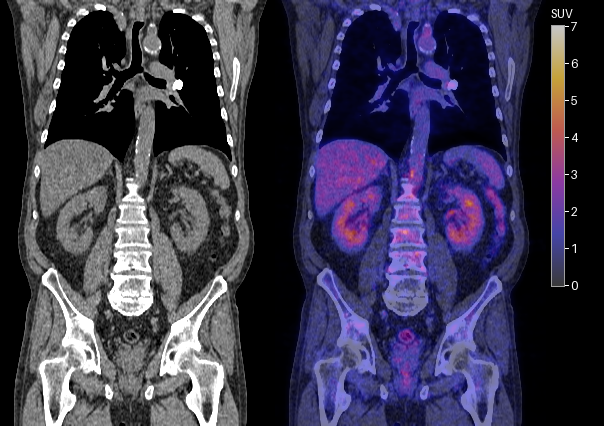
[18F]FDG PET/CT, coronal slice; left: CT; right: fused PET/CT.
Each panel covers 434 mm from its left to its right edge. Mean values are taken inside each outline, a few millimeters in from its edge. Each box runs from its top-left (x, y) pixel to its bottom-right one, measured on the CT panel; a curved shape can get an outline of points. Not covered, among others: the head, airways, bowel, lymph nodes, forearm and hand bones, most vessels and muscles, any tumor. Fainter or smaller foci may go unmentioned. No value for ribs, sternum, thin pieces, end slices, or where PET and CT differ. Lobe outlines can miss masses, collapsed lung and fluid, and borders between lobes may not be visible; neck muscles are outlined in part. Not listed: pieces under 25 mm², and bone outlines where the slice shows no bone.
The plane lies in the middle of the trunk.
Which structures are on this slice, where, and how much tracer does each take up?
The left adrenal gland is at (160, 173) to (165, 177). Right adrenal gland at (106, 167) to (112, 175). The left kidney is at (170, 186) to (209, 250), SUVmean 2.8. The right kidney is at (56, 186) to (106, 252), SUVmean 2.7. The liver is at (40, 141) to (112, 217), SUVmean 2.3. Left lower lobe, (154, 92) to (230, 159), SUVmean 0.3. Right lower lobe (45, 86) to (133, 159): SUVmean 0.4. The left upper lobe is at (158, 11) to (218, 100), SUVmean 0.4. Right upper lobe (59, 11) to (124, 91): SUVmean 0.4. The spleen is at (168, 146) to (228, 189), SUVmean 1.8. Right thyroid lobe at (130, 9) to (133, 16). The left atrium is at (136, 92) to (144, 102). Aorta, (134, 105) to (155, 183) and (142, 38) to (160, 52), SUVmean 1.6. Pulmonary artery (151, 64) to (181, 89): SUVmean 1.9. Left gluteus medius (212, 293) to (230, 354): SUVmean 0.8. The right gluteus medius is at (29, 287) to (49, 359), SUVmean 0.8. Left gluteus minimus, (200, 306) to (213, 356), SUVmean 0.7. Right gluteus minimus (43, 295) to (65, 354): SUVmean 0.8. The left iliopsoas is at outline (151, 210) (155, 214) (160, 232) (166, 236) (171, 246) (178, 265) (180, 284) (176, 307) (181, 306) (187, 298) (199, 291) (207, 281) (210, 281) (210, 286) (205, 296) (193, 309) (177, 320) (170, 318) (170, 312) (156, 282) (153, 260) (154, 242) (150, 234), SUVmean 0.8. The right iliopsoas is at outline (109, 214) (112, 214) (112, 241) (106, 279) (101, 285) (94, 302) (94, 312) (91, 316) (87, 316) (79, 311) (65, 294) (60, 278) (66, 281) (76, 293) (85, 294) (84, 272) (87, 259), SUVmean 0.8. Left ilium and acetabulum outline (219, 274) (225, 281) (226, 288) (222, 294) (214, 298) (200, 319) (196, 332) (197, 342) (200, 345) (199, 350) (194, 350) (193, 352) (186, 350) (176, 354) (174, 361) (179, 371) (175, 374) (170, 374) (169, 372) (159, 374) (164, 347) (173, 323) (200, 303) (206, 296) (215, 276): SUVmean 1.3. Left inferior pubic (ischiopubic) ramus and ischium: (145, 385) to (153, 399). Right ilium and acetabulum outline (51, 266) (56, 270) (61, 290) (65, 296) (79, 312) (92, 321) (92, 333) (94, 334) (99, 357) (99, 374) (94, 371) (86, 372) (83, 369) (85, 360) (90, 357) (87, 354) (73, 346) (72, 348) (71, 346) (66, 346) (62, 342) (66, 331) (65, 315) (58, 298) (43, 284) (42, 280) (43, 274): SUVmean 1.3. Right inferior pubic (ischiopubic) ramus and ischium at (105, 385) to (112, 399). Sacrum, (110, 297) to (150, 314), SUVmean 0.7. The left femur is at (174, 347) to (222, 425), SUVmean 0.9. Right femur, (39, 345) to (86, 425), SUVmean 1.0. The left scapula is at (230, 58) to (238, 100). Vertebrae (parts of five levels) (123, 184) to (142, 200) and (117, 205) to (145, 222) and (116, 227) to (148, 247) and (114, 251) to (150, 271) and (110, 274) to (150, 296): SUVmean 1.8. Right ribs at (95, 6) to (105, 10) and (76, 9) to (87, 14) and (67, 19) to (75, 25) and (62, 32) to (68, 40) and (60, 47) to (65, 53) and (58, 60) to (63, 68) and (53, 79) to (59, 89) and (49, 99) to (55, 113) and (41, 129) to (47, 142) and (34, 165) to (38, 175) and (34, 210) to (35, 217). The left ribs are at (173, 9) to (183, 12) and (192, 17) to (202, 20) and (204, 24) to (211, 33) and (210, 39) to (216, 44) and (213, 53) to (218, 59) and (214, 68) to (219, 76) and (217, 86) to (222, 97) and (221, 109) to (226, 121) and (227, 135) to (232, 145) and (231, 165) to (236, 175) and (235, 210) to (238, 219).
On PET there is increased uptake at (191, 201) to (196, 205), in or next to the left kidney (peak SUV 5.0 in this picture). Increased uptake in or close to the right kidney lies at (71, 231) to (78, 237); peak SUV 4.3 in this picture.